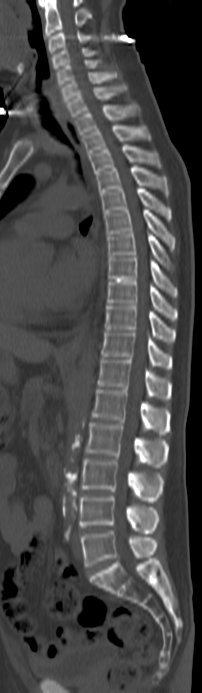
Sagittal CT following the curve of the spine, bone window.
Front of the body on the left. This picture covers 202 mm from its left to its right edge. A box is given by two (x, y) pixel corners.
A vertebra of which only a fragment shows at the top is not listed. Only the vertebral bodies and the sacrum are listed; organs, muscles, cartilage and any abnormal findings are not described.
[{"structure": "C2", "location": "(45, 0)-(60, 35) (only partly shown)"}, {"structure": "C3", "location": "(48, 35)-(65, 49)"}, {"structure": "C4", "location": "(53, 52)-(68, 66)"}, {"structure": "C5", "location": "(57, 68)-(72, 83)"}, {"structure": "C6", "location": "(61, 84)-(77, 98)"}, {"structure": "C7", "location": "(69, 99)-(85, 115)"}, {"structure": "T1", "location": "(76, 115)-(94, 131)"}, {"structure": "T2", "location": "(84, 132)-(103, 150)"}, {"structure": "T3", "location": "(91, 152)-(111, 170)"}, {"structure": "T4", "location": "(98, 171)-(119, 191)"}, {"structure": "T5", "location": "(101, 191)-(125, 211)"}, {"structure": "T6", "location": "(105, 213)-(130, 233)"}, {"structure": "T7", "location": "(108, 234)-(134, 254)"}, {"structure": "T8", "location": "(108, 258)-(136, 280)"}, {"structure": "T9", "location": "(108, 282)-(136, 302)"}, {"structure": "T10", "location": "(106, 307)-(136, 329)"}, {"structure": "T11", "location": "(103, 333)-(134, 356)"}, {"structure": "T12", "location": "(99, 360)-(130, 386)"}, {"structure": "L1", "location": "(93, 390)-(127, 419)"}, {"structure": "L2", "location": "(87, 423)-(122, 455)"}, {"structure": "L3", "location": "(83, 459)-(116, 488)"}, {"structure": "L4", "location": "(79, 498)-(113, 525)"}, {"structure": "L5", "location": "(82, 532)-(116, 564)"}, {"structure": "sacrum and coccyx", "location": "(89, 561)-(182, 683)"}]